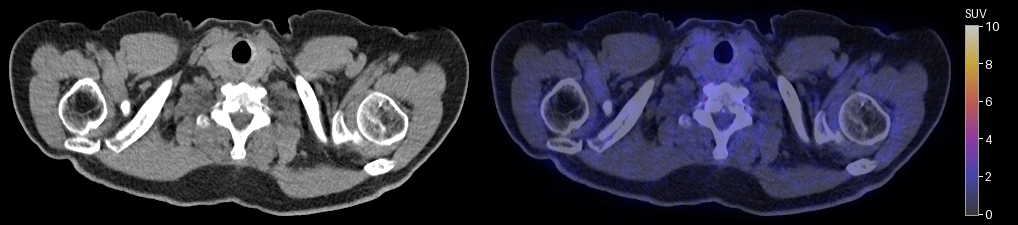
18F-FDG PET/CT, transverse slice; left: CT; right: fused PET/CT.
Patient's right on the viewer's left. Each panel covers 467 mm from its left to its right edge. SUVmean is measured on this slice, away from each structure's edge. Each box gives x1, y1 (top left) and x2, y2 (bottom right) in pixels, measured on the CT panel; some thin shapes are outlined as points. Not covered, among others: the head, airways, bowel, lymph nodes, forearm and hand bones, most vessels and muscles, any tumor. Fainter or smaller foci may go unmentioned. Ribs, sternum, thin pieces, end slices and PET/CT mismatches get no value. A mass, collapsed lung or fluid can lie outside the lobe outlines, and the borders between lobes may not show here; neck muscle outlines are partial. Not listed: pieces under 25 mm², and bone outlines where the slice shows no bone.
Level of the lower cervical spine.
The left lobe of the thyroid is at x1=254 y1=47 x2=268 y2=77. The right lobe of the thyroid is at x1=214 y1=51 x2=228 y2=76. The left paraspinal muscles (part) are at x1=247 y1=128 x2=274 y2=163, mean SUV 1.2. Right paraspinal muscles (part), x1=198 y1=127 x2=229 y2=155, mean SUV 1.1. The left clavicle is at outline 296,76 301,76 313,93 326,140 321,139 313,127 299,93, mean SUV 0.6. The right clavicle is at outline 170,78 170,88 147,129 119,150 110,148 106,141 113,138, mean SUV 1.1. Left humerus, x1=357 y1=92 x2=407 y2=145, mean SUV 0.6. Right humerus, x1=59 y1=78 x2=107 y2=135, mean SUV 0.5. The left scapula is at x1=332 y1=115 x2=368 y2=145 and x1=365 y1=159 x2=393 y2=175, mean SUV 1.0. Right scapula, x1=65 y1=135 x2=99 y2=153 and x1=122 y1=102 x2=129 y2=114, mean SUV 0.6. The vertebrae (parts of three levels) are at x1=223 y1=84 x2=232 y2=87 and x1=238 y1=84 x2=252 y2=89 and x1=212 y1=87 x2=271 y2=158 and x1=196 y1=116 x2=208 y2=126, mean SUV 1.4.